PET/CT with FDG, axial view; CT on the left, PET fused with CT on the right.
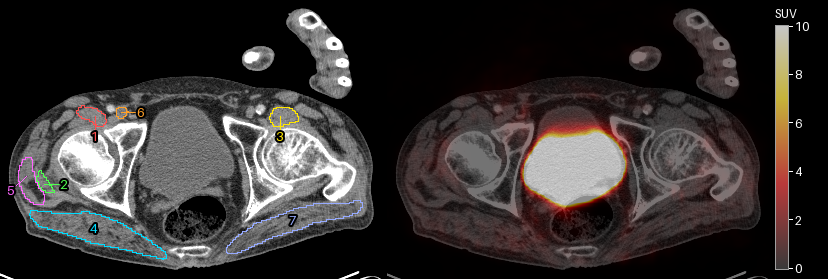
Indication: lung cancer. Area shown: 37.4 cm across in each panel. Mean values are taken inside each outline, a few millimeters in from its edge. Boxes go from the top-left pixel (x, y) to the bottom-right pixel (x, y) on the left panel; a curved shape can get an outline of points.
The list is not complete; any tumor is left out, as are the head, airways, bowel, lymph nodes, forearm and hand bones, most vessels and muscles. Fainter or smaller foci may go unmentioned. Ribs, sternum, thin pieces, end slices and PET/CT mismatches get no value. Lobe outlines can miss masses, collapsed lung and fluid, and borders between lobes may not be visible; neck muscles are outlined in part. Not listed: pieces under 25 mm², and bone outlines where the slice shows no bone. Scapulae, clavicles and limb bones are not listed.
Pelvis.
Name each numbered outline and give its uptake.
1: right iliopsoas, SUVmean 0.2
2: right gluteus minimus
3: left iliopsoas, SUVmean 0.1
4: right gluteus maximus, SUVmean 0.5
5: right gluteus medius, SUVmean 0.4
6: right iliac or femoral vein
7: left gluteus maximus, SUVmean 0.4
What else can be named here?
Left iliac or femoral artery: (256, 103) to (265, 113)
Right iliac or femoral artery: (107, 105) to (114, 112)
Left iliac or femoral vein: (246, 107) to (255, 118)
Left hip bone: outline (224, 116) (265, 128) (266, 135) (255, 150) (258, 166) (291, 182) (289, 192) (267, 202) (248, 219) (249, 173) (241, 147) (224, 129); SUVmean 0.3
Right hip bone: (81, 122) to (146, 215); SUVmean 0.2
Coccyx or lowest sacrum: (170, 245) to (209, 256)
There is also increased uptake at (134, 127) to (239, 208) (peak above SUV 10, the top of the scale).